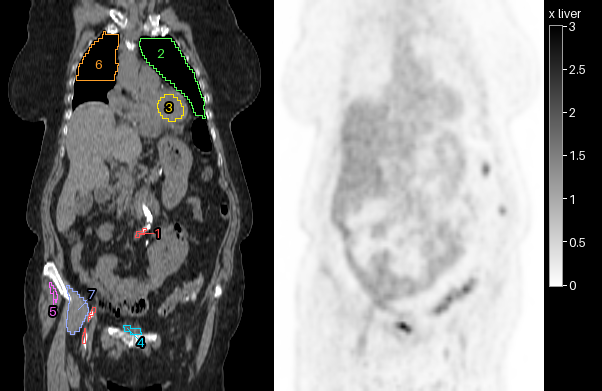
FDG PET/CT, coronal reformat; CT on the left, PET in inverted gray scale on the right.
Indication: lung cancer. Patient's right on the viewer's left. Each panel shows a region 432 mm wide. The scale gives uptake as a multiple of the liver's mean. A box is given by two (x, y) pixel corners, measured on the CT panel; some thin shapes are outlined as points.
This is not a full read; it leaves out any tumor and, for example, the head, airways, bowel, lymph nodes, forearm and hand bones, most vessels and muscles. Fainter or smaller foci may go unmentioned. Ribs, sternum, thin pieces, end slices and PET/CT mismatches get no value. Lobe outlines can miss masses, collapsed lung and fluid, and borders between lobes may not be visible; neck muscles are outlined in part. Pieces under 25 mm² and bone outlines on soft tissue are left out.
The plane lies in the front part of the trunk.
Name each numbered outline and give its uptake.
1: right iliac or femoral artery
2: left upper lobe, mean uptake 0.2 times the liver's
3: left ventricle, mean uptake 0.7 times the liver's
4: urinary bladder, peak uptake 2.8 times the liver's mean
5: right gluteus minimus
6: right upper lobe, mean uptake 0.2 times the liver's
7: right iliopsoas, mean uptake 0.4 times the liver's
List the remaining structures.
Gallbladder: (75, 191)-(92, 215); mean uptake 0.8 times the liver's
Liver: outline (92, 100) (98, 100) (99, 103) (104, 103) (105, 106) (112, 109) (115, 128) (145, 128) (146, 131) (160, 131) (160, 134) (158, 137) (142, 137) (139, 134) (141, 152) (137, 159) (133, 159) (132, 162) (119, 162) (114, 155) (105, 155) (102, 162) (107, 166) (107, 184) (100, 184) (99, 187) (94, 187) (93, 190) (88, 190) (87, 193) (76, 193) (74, 197) (75, 215) (73, 224) (70, 224) (66, 230) (59, 230) (56, 227) (56, 206) (61, 196) (64, 181) (70, 171) (70, 160) (66, 149) (70, 119) (74, 109) (77, 109) (81, 103) (91, 103); mean uptake on this slice 1.0 times the whole liver's mean
Right middle lobe: (72, 81)-(114, 108); mean uptake 0.3 times the liver's
Pancreas: (113, 172)-(131, 193) and (144, 169)-(159, 184); mean uptake 0.7 times the liver's
Stomach: (158, 135)-(191, 209); mean uptake 0.6 times the liver's
Right thyroid lobe: (132, 9)-(137, 15)
Myocardium: outline (165, 88) (169, 88) (170, 91) (179, 91) (183, 99) (186, 100) (188, 109) (184, 121) (181, 121) (180, 124) (173, 124) (172, 127) (169, 124) (160, 124) (159, 121) (155, 121) (154, 118) (151, 118) (146, 108) (146, 100) (149, 94) (153, 94) (154, 91) (164, 91); mean uptake 0.7 times the liver's
Right atrium: (107, 84)-(129, 118); mean uptake 0.7 times the liver's
Right ventricle: (127, 84)-(159, 127); mean uptake 0.7 times the liver's
Aorta: (118, 47)-(139, 96) and (143, 206)-(151, 224); mean uptake 0.8 times the liver's
Right external iliac or femoral vein: (88, 313)-(96, 340)
Portal and splenic vein: (105, 156)-(112, 162) and (138, 169)-(145, 177)
Pulmonary artery: (139, 66)-(158, 83); mean uptake 0.7 times the liver's
Left pubic bone: (135, 335)-(156, 346); mean uptake 0.6 times the liver's
Left ilium: (215, 288)-(220, 296)
Right ilium: outline (47, 263) (53, 263) (55, 266) (60, 281) (68, 294) (68, 299) (60, 293) (52, 278) (44, 274); mean uptake 0.6 times the liver's
Right pubic bone: (108, 328)-(133, 346); mean uptake 0.6 times the liver's
Left clavicle: (150, 16)-(158, 27)
Right clavicle: (110, 9)-(126, 27)
Sternum: (144, 25)-(154, 33)
Right ribs: (106, 25)-(116, 33) and (72, 66)-(77, 71) and (70, 78)-(74, 83) and (68, 94)-(72, 102) and (66, 109)-(70, 118) and (64, 125)-(66, 134) and (61, 147)-(63, 155)
Left ribs: (161, 28)-(167, 33) and (176, 41)-(179, 46) and (186, 56)-(188, 62) and (195, 69)-(198, 74) and (199, 81)-(203, 90) and (204, 94)-(208, 102) and (206, 109)-(210, 118) and (211, 128)-(215, 140) and (219, 156)-(221, 165)